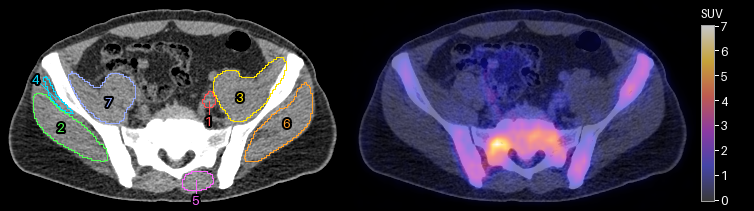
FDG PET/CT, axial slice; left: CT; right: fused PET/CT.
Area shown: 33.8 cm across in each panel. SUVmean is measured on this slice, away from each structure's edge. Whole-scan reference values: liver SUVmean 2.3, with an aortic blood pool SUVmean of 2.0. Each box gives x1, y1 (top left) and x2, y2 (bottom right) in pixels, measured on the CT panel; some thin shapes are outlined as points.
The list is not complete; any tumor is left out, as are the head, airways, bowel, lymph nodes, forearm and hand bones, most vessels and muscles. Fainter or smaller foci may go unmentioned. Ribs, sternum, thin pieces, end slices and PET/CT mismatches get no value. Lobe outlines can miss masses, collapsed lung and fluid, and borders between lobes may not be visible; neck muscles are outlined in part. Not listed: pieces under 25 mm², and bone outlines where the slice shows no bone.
The slice passes through the pelvis.
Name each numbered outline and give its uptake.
1: left iliac vein
2: right gluteus medius, SUVmean about 0.4
3: left iliopsoas, SUVmean about 0.7
4: right gluteus minimus
5: left deep back muscles, SUVmean about 0.7
6: left gluteus medius, SUVmean about 0.5
7: right iliopsoas, SUVmean about 0.8
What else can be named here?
Left iliac artery: x1=208 y1=71 x2=216 y2=80
Right iliac vein: x1=136 y1=88 x2=141 y2=101
Right deep back muscles: x1=137 y1=170 x2=172 y2=190; SUVmean about 0.8
Right gluteus maximus: x1=87 y1=162 x2=107 y2=173
Left gluteus minimus: x1=279 y1=90 x2=296 y2=107
Left ilium: outline 291,53 299,56 303,65 290,94 248,133 233,181 227,188 220,188 218,170 231,141 232,130 253,119 266,105; SUVmean about 2.5
Right ilium: outline 52,52 58,55 59,65 79,103 103,124 116,127 119,132 119,140 133,170 130,186 120,183 99,132 57,94 51,76 42,65 42,59; SUVmean about 2.1
Sacrum: x1=122 y1=119 x2=230 y2=178; SUVmean about 3.6